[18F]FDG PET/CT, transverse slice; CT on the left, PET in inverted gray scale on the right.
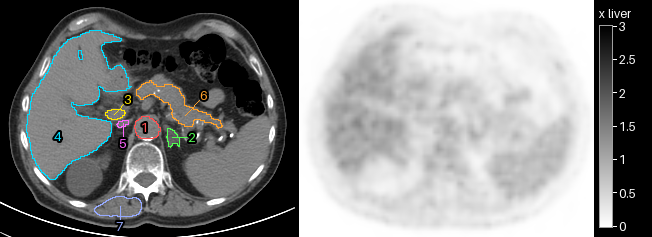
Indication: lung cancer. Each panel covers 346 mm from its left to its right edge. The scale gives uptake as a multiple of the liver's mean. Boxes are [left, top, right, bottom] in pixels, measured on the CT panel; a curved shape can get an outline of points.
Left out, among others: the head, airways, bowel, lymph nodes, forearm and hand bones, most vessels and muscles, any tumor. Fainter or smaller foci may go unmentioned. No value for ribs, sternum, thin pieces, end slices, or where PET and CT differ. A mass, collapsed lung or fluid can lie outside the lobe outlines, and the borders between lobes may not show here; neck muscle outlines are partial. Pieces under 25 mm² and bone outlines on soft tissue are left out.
Abdominal level.
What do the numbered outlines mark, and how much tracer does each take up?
1: aorta, mean uptake 0.8 times the liver's
2: left adrenal gland
3: portal and splenic vein
4: liver, here 1.0 times the whole liver's mean
5: inferior vena cava
6: pancreas, mean uptake 0.7 times the liver's
7: right deep back muscles, mean uptake 0.4 times the liver's
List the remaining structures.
Gallbladder: [72, 103, 81, 109]
Right kidney: [70, 156, 108, 184]
Spleen: [184, 115, 268, 196]; mean uptake 0.8 times the liver's
Stomach: [127, 74, 134, 85]
Left deep back muscles: [151, 194, 201, 215]; mean uptake 0.4 times the liver's
Vertebra: [126, 142, 164, 199]; mean uptake 0.8 times the liver's
Right ribs: [40, 58, 48, 76] and [22, 97, 28, 111] and [21, 132, 27, 148] and [34, 169, 48, 184] and [120, 177, 125, 188] and [70, 201, 85, 206]
Left ribs: [250, 58, 261, 74] and [268, 96, 272, 107] and [269, 127, 274, 141] and [249, 166, 262, 180] and [165, 174, 169, 183] and [207, 198, 224, 205]